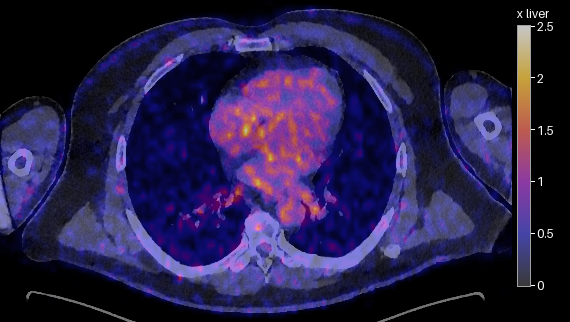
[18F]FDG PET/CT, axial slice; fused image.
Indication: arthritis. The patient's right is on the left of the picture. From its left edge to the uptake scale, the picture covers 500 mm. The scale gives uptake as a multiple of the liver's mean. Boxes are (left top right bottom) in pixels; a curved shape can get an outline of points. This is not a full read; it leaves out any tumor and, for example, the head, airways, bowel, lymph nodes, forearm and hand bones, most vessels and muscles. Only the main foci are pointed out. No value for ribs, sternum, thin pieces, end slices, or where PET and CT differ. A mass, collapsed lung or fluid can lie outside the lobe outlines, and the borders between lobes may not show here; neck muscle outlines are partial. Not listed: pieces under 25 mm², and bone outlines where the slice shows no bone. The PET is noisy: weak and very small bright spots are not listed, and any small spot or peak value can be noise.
The slice passes through the chest.
Outlined structures:
- Left lower lobe: (290 184 387 256); mean uptake 0.5 times the liver's
- Right lower lobe: (126 159 249 266); mean uptake 0.5 times the liver's
- Right middle lobe: (126 52 238 175); mean uptake 0.3 times the liver's
- Left upper lobe: (290 46 395 195); mean uptake 0.3 times the liver's
- Myocardium: outline 318,68 327,69 339,83 344,110 336,138 312,162 309,157 328,130 332,118 334,99 328,83 319,78 311,79 303,88 290,118 282,122 271,120 292,85 309,69; mean uptake 0.8 times the liver's
- Left atrium: (240 145 310 192); mean uptake 1.1 times the liver's
- Right atrium: (209 96 257 156); mean uptake 1.1 times the liver's
- Left ventricle: (271 79 333 156); mean uptake 1.0 times the liver's
- Right ventricle: (243 66 307 122); mean uptake 1.1 times the liver's
- Aorta: (276 198 304 226); mean uptake 1.1 times the liver's
- Left deep back muscles: (271 263 313 284); mean uptake 0.5 times the liver's
- Right deep back muscles: (220 265 262 289); mean uptake 0.4 times the liver's
- Left humerus: (476 112 501 138); mean uptake 0.4 times the liver's
- Right humerus: (7 148 31 175); mean uptake 0.5 times the liver's
- Left scapula: (388 247 398 255)
- Sternum: (235 37 271 51)
- Vertebrae (parts of two levels): outline 261,213 268,214 277,222 277,249 298,262 298,266 287,266 277,256 270,256 272,245 262,241 255,247 260,256 253,256 246,266 233,272 230,265 249,250 245,221 and (258 261 271 273)
- Right ribs: outline 177,57 180,57 179,62 169,68 168,72 164,73 144,93 144,85 149,81 152,74 and (117 137 125 175) and outline 127,213 140,223 146,235 166,256 181,265 205,266 218,262 241,243 243,236 247,247 219,272 177,275 144,247
- Left ribs: (365 73 391 113) and (397 145 405 178) and outline 391,209 387,227 376,244 359,261 345,269 303,265 278,244 282,233 285,240 301,252 324,258 343,257 356,250